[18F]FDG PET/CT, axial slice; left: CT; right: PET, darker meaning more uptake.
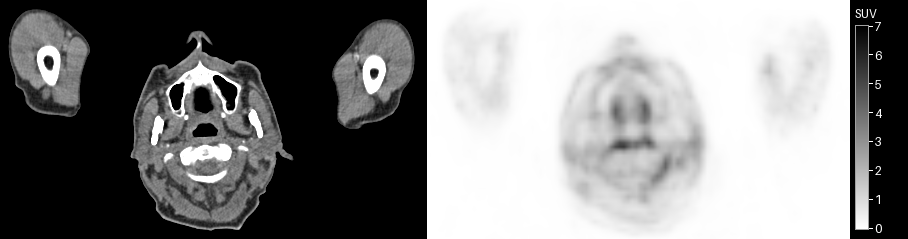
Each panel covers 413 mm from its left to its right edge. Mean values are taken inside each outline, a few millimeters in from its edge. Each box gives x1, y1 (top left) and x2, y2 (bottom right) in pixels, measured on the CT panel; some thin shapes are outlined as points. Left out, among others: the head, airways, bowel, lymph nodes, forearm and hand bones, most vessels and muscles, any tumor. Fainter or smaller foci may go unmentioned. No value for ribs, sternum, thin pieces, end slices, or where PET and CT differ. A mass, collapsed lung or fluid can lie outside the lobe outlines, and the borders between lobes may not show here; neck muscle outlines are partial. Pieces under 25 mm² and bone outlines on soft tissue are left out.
Level of the upper cervical spine.
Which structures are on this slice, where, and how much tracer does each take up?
The left humerus is at x1=363 y1=55 x2=384 y2=94, SUVmean 0.6. The right humerus is at x1=37 y1=44 x2=59 y2=85, SUVmean 0.5. The cervical vertebrae (parts of two levels) are at x1=218 y1=144 x2=231 y2=160 and x1=238 y1=145 x2=246 y2=150 and x1=193 y1=145 x2=218 y2=158 and x1=181 y1=147 x2=192 y2=164 and x1=164 y1=153 x2=172 y2=161 and x1=190 y1=171 x2=224 y2=181.
Focal uptake at the level of the upper neck, near the midline, next to the spine, at x1=175 y1=132 x2=229 y2=157: peak SUV 5.4 in this picture. A focus of increased uptake lies at the level of the upper neck, near the midline, in front of the spine, at x1=206 y1=96 x2=224 y2=125; peak SUV 4.4 in this picture. There is a focus of increased uptake at the level of the upper neck, right of the midline, in front of the spine (peak SUV 4.3 in this picture), at x1=183 y1=98 x2=199 y2=128. There is a focus of increased uptake at the level of the upper neck, left of the midline, next to the spine (peak SUV 4.1 in this picture), at x1=223 y1=153 x2=245 y2=185. Focal uptake at the level of the upper neck, far left of the midline, at x1=262 y1=138 x2=271 y2=149: peak SUV 2.9 in this picture. There is a focus of increased uptake at the level of the upper neck, far left of the midline (peak SUV 2.9 in this picture), at x1=249 y1=158 x2=255 y2=165. At the edge of a vertebra, degenerative change or muscle can take up FDG; infection, inflammation or a tumor can look the same.